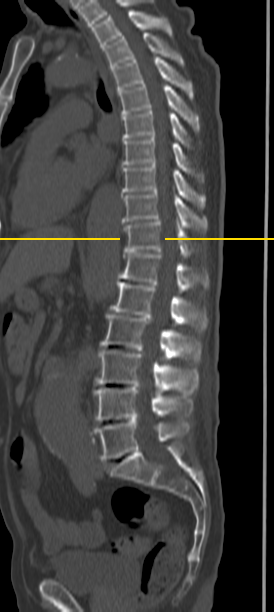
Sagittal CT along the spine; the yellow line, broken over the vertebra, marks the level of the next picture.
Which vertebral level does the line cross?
The slice is at T11.
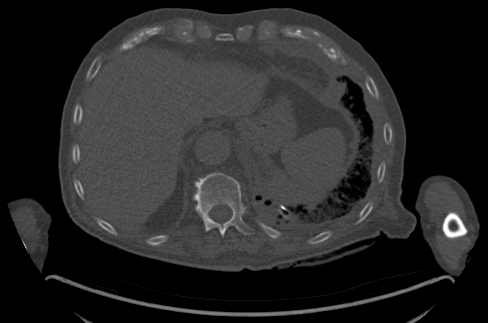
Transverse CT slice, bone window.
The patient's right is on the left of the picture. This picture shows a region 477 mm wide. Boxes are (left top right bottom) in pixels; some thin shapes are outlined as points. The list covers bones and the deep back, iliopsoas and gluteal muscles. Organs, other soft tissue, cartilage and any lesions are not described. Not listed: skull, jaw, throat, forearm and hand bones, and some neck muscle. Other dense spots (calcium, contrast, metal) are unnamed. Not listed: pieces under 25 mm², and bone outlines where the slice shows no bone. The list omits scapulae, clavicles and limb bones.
The T11 vertebra is at (193 172 254 236). The left 5th rib is at (324 47 343 60). Left 6th rib at (366 76 377 97). Left 7th rib: (384 123 391 143). The left 8th rib is at (378 161 385 182). Left 9th rib: (356 201 372 223). The left 10th rib is at (309 232 331 243). Left 11th rib: (260 223 280 237). Right 5th rib at (122 36 137 48). The right 6th rib is at (87 56 101 77). The right 7th rib is at (73 104 81 122). The right 8th rib is at (73 144 78 162). The right 9th rib is at (73 180 83 199). Right 10th rib at (96 218 117 234). Right 11th rib at (146 235 166 245). Sternum at (219 33 233 40). Left deep back muscles at (227 232 277 252). The right deep back muscles are at (172 230 218 254).